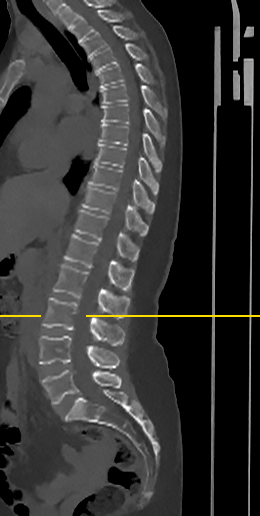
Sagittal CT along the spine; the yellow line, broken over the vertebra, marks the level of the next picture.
The line crosses the L3 vertebral body.
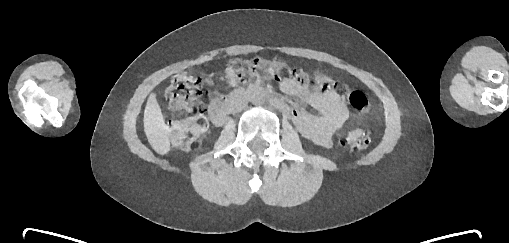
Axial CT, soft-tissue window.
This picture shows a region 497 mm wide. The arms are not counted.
Tissue areas on this L3 slice:
Visceral fat: 99 cm², mean density -76 HU
Subcutaneous fat: 258 cm², mean density -104 HU
Skeletal muscle: 95 cm², mean density 43 HU